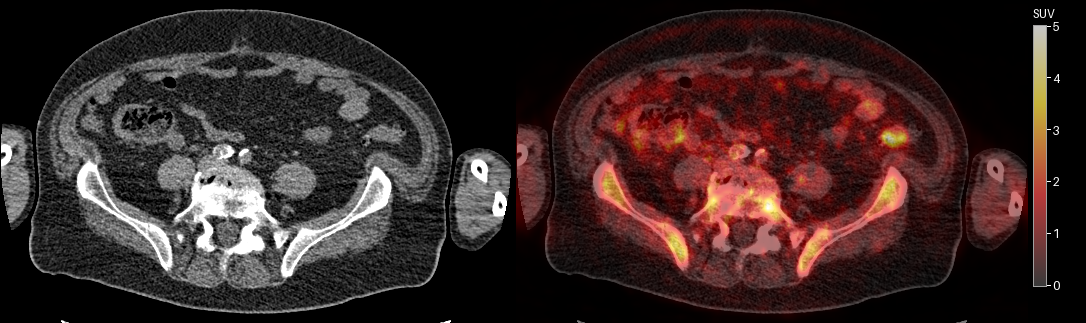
FDG PET/CT, transverse slice; left: CT; right: fused PET/CT.
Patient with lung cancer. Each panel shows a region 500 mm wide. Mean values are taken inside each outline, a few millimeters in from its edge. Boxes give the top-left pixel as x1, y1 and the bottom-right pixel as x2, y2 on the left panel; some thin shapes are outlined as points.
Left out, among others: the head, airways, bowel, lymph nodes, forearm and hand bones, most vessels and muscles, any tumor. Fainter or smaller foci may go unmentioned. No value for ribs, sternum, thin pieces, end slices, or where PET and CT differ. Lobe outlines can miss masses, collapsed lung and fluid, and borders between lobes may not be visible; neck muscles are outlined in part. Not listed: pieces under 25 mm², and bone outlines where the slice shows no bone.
Pelvic level.
| Structure | Location | Uptake |
|---|---|---|
| left common iliac artery | x1=238 y1=149 x2=251 y2=162 | - |
| right common iliac artery | x1=212 y1=144 x2=233 y2=159 | SUVmean 2.0 |
| left common iliac vein | x1=217 y1=160 x2=225 y2=163 | - |
| right common iliac vein | x1=198 y1=155 x2=214 y2=170 | - |
| left deep back muscles | x1=232 y1=255 x2=276 y2=287 | SUVmean 0.6 |
| right deep back muscles | x1=177 y1=245 x2=219 y2=285 | SUVmean 0.6 |
| left gluteus medius | x1=300 y1=211 x2=388 y2=265 | SUVmean 0.7 |
| right gluteus medius | outline 81,203 91,203 104,214 134,229 150,243 153,256 146,257 89,227 81,214 | SUVmean 0.8 |
| left psoas | x1=274 y1=163 x2=313 y2=199 | SUVmean 1.2 |
| left iliacus | outline 363,175 367,177 364,191 345,216 320,227 303,225 303,221 344,203 | SUVmean 1.0 |
| right psoas | x1=158 y1=155 x2=193 y2=193 | SUVmean 1.0 |
| right iliacus | x1=124 y1=204 x2=150 y2=219 | - |
| left ilium | outline 374,166 390,180 390,193 384,207 352,220 344,228 312,244 300,255 290,276 281,276 284,254 298,231 301,228 311,231 327,228 344,218 360,200 | SUVmean 2.5 |
| right ilium | outline 89,158 96,163 103,187 117,207 137,220 154,224 166,235 171,249 170,270 161,265 151,241 133,225 81,194 78,172 | SUVmean 2.6 |
| sacrum | x1=274 y1=231 x2=287 y2=247 and x1=178 y1=234 x2=183 y2=240 | - |
| vertebra | outline 214,181 229,188 257,192 262,198 263,210 276,221 273,227 257,223 250,234 259,250 243,253 234,250 225,258 225,267 220,264 224,251 236,248 243,240 244,228 252,223 250,216 204,214 203,219 211,228 207,240 213,248 211,250 204,250 200,245 206,233 202,220 194,223 175,220 191,205 195,184 202,188 | SUVmean 2.4 |
Further areas of uptake in the abdomen or pelvis: x1=369 y1=134 x2=378 y2=143; peak above SUV 5, the top of the scale.